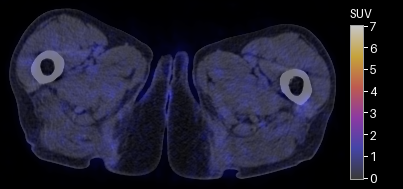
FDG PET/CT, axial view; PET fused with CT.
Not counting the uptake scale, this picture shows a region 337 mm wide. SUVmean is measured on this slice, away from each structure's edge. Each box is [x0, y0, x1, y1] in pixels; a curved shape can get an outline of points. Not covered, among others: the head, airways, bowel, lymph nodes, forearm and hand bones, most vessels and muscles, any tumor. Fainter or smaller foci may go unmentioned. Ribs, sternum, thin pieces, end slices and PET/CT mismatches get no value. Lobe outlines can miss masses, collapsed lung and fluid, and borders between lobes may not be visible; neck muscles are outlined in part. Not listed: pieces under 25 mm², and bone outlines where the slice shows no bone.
Level of the upper thighs, below the pelvic bones.
Left gluteus maximus [219, 115, 303, 163]: SUVmean about 0.4. Right gluteus maximus, [38, 98, 103, 152], SUVmean about 0.5. Left femur, [280, 68, 311, 105], SUVmean about 0.2. The right femur is at [31, 50, 63, 83], SUVmean about 0.3.